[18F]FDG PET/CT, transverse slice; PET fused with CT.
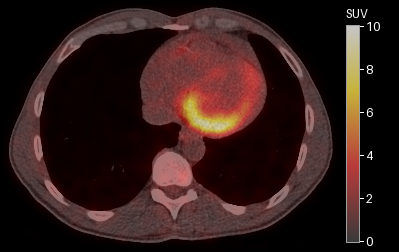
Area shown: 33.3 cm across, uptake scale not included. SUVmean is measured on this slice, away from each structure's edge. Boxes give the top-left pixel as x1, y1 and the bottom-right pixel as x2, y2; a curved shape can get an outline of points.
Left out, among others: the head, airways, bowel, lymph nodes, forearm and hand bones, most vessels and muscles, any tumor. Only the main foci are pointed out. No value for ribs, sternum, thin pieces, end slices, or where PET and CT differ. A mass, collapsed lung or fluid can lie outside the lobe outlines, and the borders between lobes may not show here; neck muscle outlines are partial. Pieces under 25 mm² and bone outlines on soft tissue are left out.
The slice passes through the chest.
Outlined structures:
Left lower lobe: x1=193 y1=102 x2=304 y2=204; SUVmean 0.6
Right lower lobe: x1=40 y1=71 x2=180 y2=209; SUVmean 0.4
Right middle lobe: x1=56 y1=28 x2=175 y2=92; SUVmean 0.2
Left upper lobe: x1=250 y1=34 x2=303 y2=106; SUVmean 0.4
Myocardium: outline 236,56 252,56 260,62 267,81 266,103 257,118 243,129 227,135 213,135 194,120 190,110 191,90 214,68; SUVmean 3.8
Right atrium: x1=142 y1=71 x2=180 y2=106; SUVmean 1.5
Left ventricle: x1=201 y1=62 x2=261 y2=124; SUVmean 3.2
Right ventricle: x1=162 y1=44 x2=240 y2=89; SUVmean 1.8
Aorta: x1=182 y1=138 x2=204 y2=161; SUVmean 1.2
Inferior vena cava: x1=142 y1=102 x2=173 y2=124; SUVmean 1.2
Left deep back muscles: x1=181 y1=202 x2=232 y2=230; SUVmean 0.8
Right deep back muscles: x1=114 y1=202 x2=169 y2=229; SUVmean 0.7
Vertebra: x1=152 y1=153 x2=191 y2=186 and outline 194,192 196,198 183,203 174,217 167,206 152,198 152,193 169,199 177,199; SUVmean 2.1
Right ribs: x1=59 y1=41 x2=78 y2=61 and x1=34 y1=91 x2=43 y2=115 and x1=34 y1=134 x2=41 y2=158 and x1=45 y1=179 x2=64 y2=203 and x1=87 y1=211 x2=113 y2=220
Left ribs: x1=279 y1=48 x2=301 y2=75 and x1=305 y1=104 x2=312 y2=130 and x1=298 y1=144 x2=306 y2=169 and x1=268 y1=185 x2=287 y2=206 and x1=222 y1=203 x2=244 y2=214